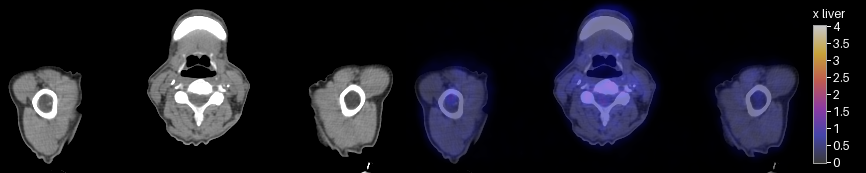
18F-FDG PET/CT, transverse slice; left: CT; right: fused PET/CT.
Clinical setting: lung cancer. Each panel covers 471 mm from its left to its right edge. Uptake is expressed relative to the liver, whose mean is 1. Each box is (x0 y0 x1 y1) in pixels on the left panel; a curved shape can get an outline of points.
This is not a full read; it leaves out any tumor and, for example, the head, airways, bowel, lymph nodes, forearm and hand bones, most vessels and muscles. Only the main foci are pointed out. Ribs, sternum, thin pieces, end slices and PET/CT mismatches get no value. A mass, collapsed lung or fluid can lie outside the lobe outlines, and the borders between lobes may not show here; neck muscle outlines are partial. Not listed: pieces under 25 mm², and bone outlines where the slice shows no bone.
Level of the middle cervical spine.
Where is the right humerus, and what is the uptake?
At (32 89 56 118); mean uptake 0.6 times the liver's.
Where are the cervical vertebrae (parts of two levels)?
At (189 79 210 93) and (218 86 224 91) and (175 91 195 109) and (210 93 219 99) and (205 95 222 106) and (194 108 203 125).
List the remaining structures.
Left humerus: (340 85 365 115); mean uptake 0.5 times the liver's